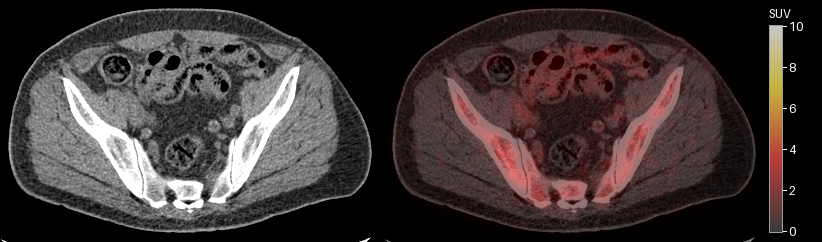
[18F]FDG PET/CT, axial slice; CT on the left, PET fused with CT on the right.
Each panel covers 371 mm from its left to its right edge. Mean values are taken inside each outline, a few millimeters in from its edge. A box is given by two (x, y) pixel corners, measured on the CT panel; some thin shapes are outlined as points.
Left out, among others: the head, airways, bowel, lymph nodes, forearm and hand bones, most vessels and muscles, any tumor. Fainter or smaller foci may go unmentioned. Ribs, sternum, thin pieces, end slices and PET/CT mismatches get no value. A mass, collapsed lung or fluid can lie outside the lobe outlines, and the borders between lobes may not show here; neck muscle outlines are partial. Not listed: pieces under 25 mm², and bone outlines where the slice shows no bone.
Pelvis.
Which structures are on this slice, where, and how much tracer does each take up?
Structures:
- Left iliac artery: (230, 104)-(240, 116)
- Right iliac artery: (126, 92)-(139, 111)
- Left iliac vein: (223, 114)-(234, 126)
- Right iliac vein: (129, 109)-(143, 125)
- Right deep back muscles: (161, 206)-(185, 216)
- Left gluteus maximus: outline (323, 147) (329, 149) (328, 166) (313, 180) (245, 205) (235, 202) (250, 187) (291, 169); SUVmean about 0.5
- Right gluteus maximus: outline (33, 154) (43, 155) (118, 194) (136, 198) (145, 207) (145, 216) (127, 213) (46, 182) (33, 168); SUVmean about 0.5
- Left gluteus medius: (264, 72)-(334, 170); SUVmean about 0.6
- Right gluteus medius: outline (38, 84) (48, 87) (55, 119) (73, 140) (111, 164) (116, 172) (114, 179) (103, 179) (36, 150) (30, 139) (29, 117) (32, 92); SUVmean about 0.5
- Left gluteus minimus: outline (306, 69) (313, 70) (314, 74) (305, 103) (296, 119) (277, 133) (275, 126) (294, 100) (298, 77); SUVmean about 0.6
- Right gluteus minimus: outline (53, 78) (59, 81) (72, 116) (94, 138) (97, 148) (81, 142) (61, 120) (53, 103) (50, 83); SUVmean about 0.6
- Left iliopsoas: (238, 58)-(294, 117); SUVmean about 0.8
- Right iliopsoas: (69, 75)-(128, 126); SUVmean about 0.7
- Left ilium: outline (294, 67) (299, 67) (299, 71) (293, 100) (269, 132) (248, 176) (235, 190) (232, 182) (235, 141) (244, 126) (272, 100); SUVmean about 2.1
- Right ilium: outline (64, 78) (74, 84) (101, 120) (119, 129) (132, 141) (142, 178) (140, 193) (130, 190) (101, 144) (73, 116); SUVmean about 2.2
- Sacrum: outline (137, 144) (158, 177) (166, 181) (202, 184) (202, 205) (192, 206) (189, 213) (186, 206) (173, 205) (177, 194) (166, 183) (162, 189) (166, 202) (160, 206) (150, 205) (143, 196) (144, 178) (138, 162) and outline (232, 144) (229, 166) (232, 191) (223, 202) (212, 202) (209, 198) (215, 190) (218, 178) (229, 163); SUVmean about 2.2